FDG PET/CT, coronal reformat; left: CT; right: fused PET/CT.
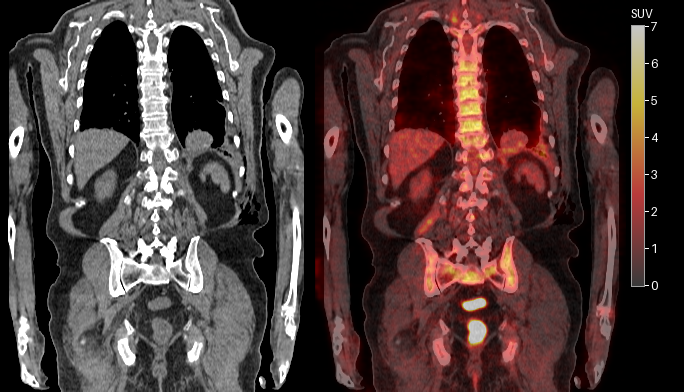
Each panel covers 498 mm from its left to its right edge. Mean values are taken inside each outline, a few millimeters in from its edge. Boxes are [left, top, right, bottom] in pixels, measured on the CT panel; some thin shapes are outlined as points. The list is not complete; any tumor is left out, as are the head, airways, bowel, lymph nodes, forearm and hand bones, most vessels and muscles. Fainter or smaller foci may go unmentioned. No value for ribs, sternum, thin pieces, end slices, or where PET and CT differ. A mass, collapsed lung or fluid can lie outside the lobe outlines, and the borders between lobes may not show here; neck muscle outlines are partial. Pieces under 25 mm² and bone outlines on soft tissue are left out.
The plane lies in the back part of the trunk.
On this slice:
Right kidney: [94, 169, 115, 202]; SUVmean 2.0, similar to the liver
Liver: [73, 129, 128, 190]; SUVmean 2.1
Left lower lobe: [171, 73, 224, 147]; SUVmean 0.6, well below the liver
Right lower lobe: [80, 62, 139, 143]; SUVmean 0.8, well below the liver
Left upper lobe: [167, 26, 222, 102]; SUVmean 0.4, well below the liver
Right upper lobe: [87, 21, 135, 67]; SUVmean 0.4, well below the liver
Spleen: [200, 161, 230, 192]; SUVmean 2.0, similar to the liver
Left deep back muscles: [162, 197, 197, 239] and [153, 0, 170, 23]; SUVmean 1.0
Right deep back muscles: [124, 206, 149, 245] and [127, 0, 146, 25]; SUVmean 1.1 away from the focus
Left gluteus maximus: [204, 266, 252, 391]; SUVmean 0.8
Right gluteus maximus: [70, 349, 111, 391] and [66, 281, 91, 338]; SUVmean 0.8
Left gluteus medius: [198, 240, 217, 290]; SUVmean 0.9
Right gluteus medius: [82, 242, 107, 308]; SUVmean 0.9
Left ilium: [185, 236, 201, 292]; SUVmean 3.6
Left ischium: [188, 339, 201, 361]; SUVmean 2.3
Left hip bone: [185, 321, 190, 329]
Right ilium: [99, 238, 123, 295]; SUVmean 2.9
Right hip bone: [117, 319, 134, 365]; SUVmean 2.1
Sacrum: [120, 257, 189, 290]; SUVmean 3.0
Left humerus: [276, 114, 290, 143]; SUVmean 0.9
Right humerus: [9, 126, 22, 158]; SUVmean 1.4
Left scapula: outline 200,2 204,2 203,5 206,8 214,9 212,18 221,28 225,36 230,57 237,64 234,70 231,70 229,65 229,54 226,50 223,34 213,22 209,9 199,7
Right scapula: outline 90,17 93,20 89,20 87,23 84,23 79,28 81,33 78,36 76,46 69,53 69,67 67,68 66,87 64,89 60,85 59,81 64,76 66,68 68,67 68,51 77,40 77,28 75,25 70,24 83,23
Vertebrae (parts of 17 levels): [147, 0, 150, 5] and [147, 9, 152, 18] and [130, 15, 132, 18] and [145, 19, 156, 29] and [154, 23, 169, 37] and [135, 28, 148, 37] and [143, 38, 162, 57] and [141, 58, 162, 70] and [141, 73, 164, 85] and [141, 86, 166, 100] and [141, 101, 166, 115] and [143, 116, 169, 132] and [143, 131, 170, 149] and [163, 150, 172, 162] and [147, 152, 151, 162] and [138, 167, 156, 190] and [161, 167, 175, 192] and [143, 182, 148, 192] and [168, 184, 172, 192] and [177, 189, 182, 194] and [147, 193, 167, 209] and [126, 197, 130, 203] and [141, 197, 145, 205] and [168, 199, 172, 205] and [150, 210, 158, 220] and [153, 223, 158, 233] and [151, 236, 161, 247] and [171, 236, 175, 241] and outline 139,238 141,244 144,242 145,246 149,246 151,249 150,254 146,254 145,256 139,250 134,256 129,256 129,251 126,248 129,251 136,251 138,248 and [161, 248, 172, 256]; SUVmean 4.0
Right ribs: [103, 11, 123, 18] and [128, 26, 133, 31] and [91, 28, 99, 38] and [137, 41, 142, 48] and [85, 45, 92, 53] and [138, 53, 142, 61] and [80, 62, 85, 72] and [77, 81, 83, 89] and [77, 98, 81, 108] and [74, 120, 78, 130] and [68, 146, 72, 157] and [140, 152, 145, 160] and [66, 176, 70, 185] and [75, 201, 81, 205]
Left ribs: outline 173,21 176,21 177,23 196,23 200,24 201,27 203,28 203,31 200,31 199,29 196,29 195,27 190,27 186,23 178,23 175,27 173,27 171,29 170,24 and [163, 38, 167, 46] and [204, 39, 212, 46] and [163, 53, 165, 61] and [212, 53, 217, 61] and [218, 71, 223, 82] and [223, 90, 228, 100] and [228, 113, 231, 123] and [235, 137, 238, 147] and [173, 148, 177, 158] and [240, 167, 243, 177] and [232, 191, 236, 196]
Focal uptake in the right deep back muscles, at [136, 11, 142, 23]: peak SUV 4.6 in this picture. A focus of increased uptake lies in the chest, left of the midline, next to the left lower lobe, at [221, 141, 226, 147]; peak SUV 3.3 in this picture. Focal uptake in the lower chest or upper abdomen, left of the midline, at [204, 143, 208, 147]: peak SUV 3.3 in this picture. Focal uptake in the chest, left of the midline, next to the left lower lobe, at [215, 146, 219, 149]: peak SUV 2.8 in this picture.
There is also increased uptake at [152, 321, 170, 344] and [146, 298, 170, 310] (brightest of these: peak above SUV 7, the top of the scale).